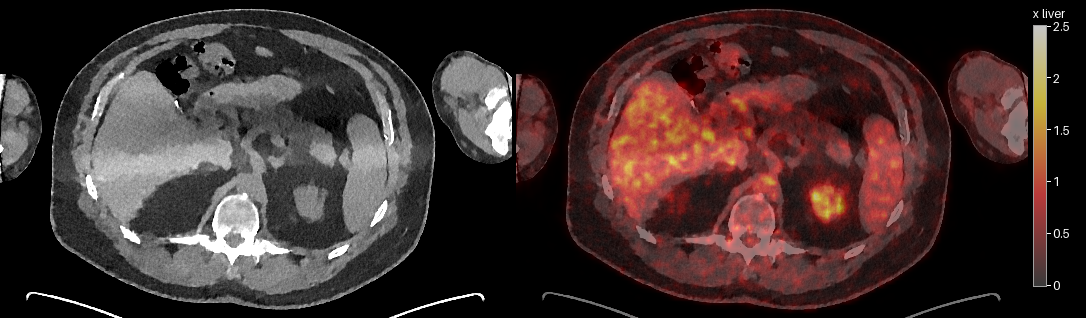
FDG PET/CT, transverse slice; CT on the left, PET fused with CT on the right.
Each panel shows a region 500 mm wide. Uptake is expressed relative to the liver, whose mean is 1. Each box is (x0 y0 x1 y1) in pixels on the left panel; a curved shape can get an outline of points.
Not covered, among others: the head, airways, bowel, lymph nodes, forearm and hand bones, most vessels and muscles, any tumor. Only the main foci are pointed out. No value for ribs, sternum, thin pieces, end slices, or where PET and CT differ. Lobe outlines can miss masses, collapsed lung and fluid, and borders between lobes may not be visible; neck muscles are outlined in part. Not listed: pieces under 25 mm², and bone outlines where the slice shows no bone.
The slice passes through the abdomen.
On this slice:
Left adrenal gland: (269 152 287 168)
Right adrenal gland: (204 166 217 173)
Left kidney: (293 184 327 220); mean uptake 1.4 times the liver's
Liver: (92 71 221 220) and (258 48 269 53); mean uptake on this slice 1.0 times the whole liver's mean
Pancreas: (242 108 337 165); mean uptake 0.4 times the liver's
Spleen: (344 114 386 231); mean uptake 0.8 times the liver's
Stomach: (216 75 300 111); mean uptake 0.6 times the liver's
Aorta: (236 174 261 194); mean uptake 1.1 times the liver's
Inferior vena cava: (204 141 231 168); mean uptake 1.0 times the liver's
Portal and splenic vein: (204 117 223 128) and (270 134 284 146)
Left deep back muscles: (237 256 319 291); mean uptake 0.4 times the liver's
Right deep back muscles: (135 249 225 283); mean uptake 0.3 times the liver's
Left humerus: (487 100 511 154); mean uptake 0.1 times the liver's
Vertebra: (212 194 258 265) and (253 252 258 262); mean uptake 0.6 times the liver's
Right ribs: (94 97 102 115) and (86 175 96 198) and (120 225 139 243) and (169 236 199 243)
Left ribs: (383 112 393 141) and (371 199 387 224) and (258 240 290 254) and (329 244 348 258)